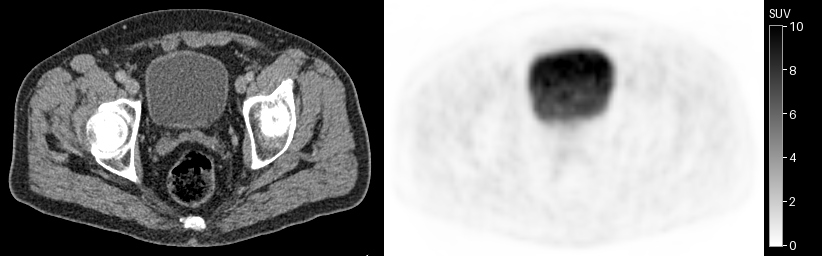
PET/CT with FDG, axial view; left: CT; right: PET, darker meaning more uptake.
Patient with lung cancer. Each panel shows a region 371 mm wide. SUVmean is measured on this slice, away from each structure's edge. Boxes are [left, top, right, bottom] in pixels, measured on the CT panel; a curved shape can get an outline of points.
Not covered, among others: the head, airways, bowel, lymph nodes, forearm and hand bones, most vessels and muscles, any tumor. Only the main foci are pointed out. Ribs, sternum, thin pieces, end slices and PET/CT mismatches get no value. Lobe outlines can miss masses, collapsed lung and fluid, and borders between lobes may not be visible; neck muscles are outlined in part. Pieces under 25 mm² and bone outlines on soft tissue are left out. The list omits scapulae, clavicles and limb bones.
The slice passes through the pelvis.
Left iliac or femoral artery at [246, 71, 254, 81]. Right iliac or femoral artery: [115, 70, 125, 81]. Left iliac or femoral vein: [235, 76, 247, 92]. Right iliac or femoral vein at [125, 77, 139, 93]. Left gluteus maximus outline 345,151 350,153 354,165 353,181 345,189 311,198 245,226 226,227 223,224 235,208 255,194 305,173: SUVmean 0.6. Right gluteus maximus, outline 35,156 77,176 97,179 131,194 159,211 167,219 167,226 160,229 146,226 87,204 41,192 31,180, SUVmean 0.7. Left gluteus medius, [306, 77, 350, 161], SUVmean 0.8. Right gluteus medius, [29, 93, 57, 157], SUVmean 1.0. The left gluteus minimus is at [286, 76, 316, 160], SUVmean 0.9. The right gluteus minimus is at [52, 116, 80, 153]. The left iliopsoas is at [249, 53, 297, 92], SUVmean 1.0. Right iliopsoas [84, 67, 119, 98]: SUVmean 1.0. Left hip bone, [243, 79, 296, 169], SUVmean 0.6. Right hip bone [92, 97, 140, 181]: SUVmean 0.8. Coccyx or lowest sacrum at [185, 216, 204, 229].
There is also increased uptake at [144, 48, 230, 123] (peak above SUV 10, the top of the scale).